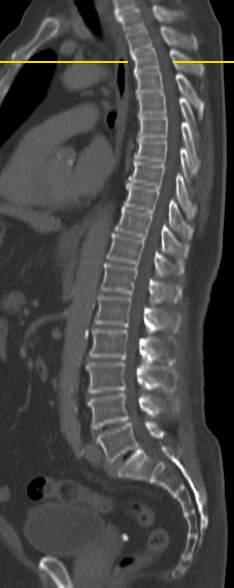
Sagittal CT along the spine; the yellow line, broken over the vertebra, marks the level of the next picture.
The slice is at T3.
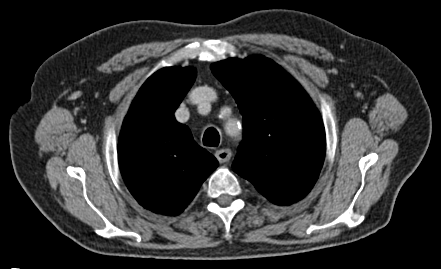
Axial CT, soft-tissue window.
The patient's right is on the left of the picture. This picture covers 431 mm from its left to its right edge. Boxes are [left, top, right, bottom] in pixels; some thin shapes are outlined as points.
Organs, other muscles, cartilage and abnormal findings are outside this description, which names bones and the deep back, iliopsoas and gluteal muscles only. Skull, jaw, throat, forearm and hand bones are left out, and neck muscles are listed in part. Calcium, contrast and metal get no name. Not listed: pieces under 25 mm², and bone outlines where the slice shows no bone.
T3 at [209, 168, 240, 196] and outline 239,200 243,202 243,206 236,210 229,220 228,230 222,217 207,207 210,204 215,204 218,207 226,208. Left rib 3 at [323, 105, 335, 161]. Right rib 2 at [147, 60, 168, 76]. Right rib 3 at [107, 134, 118, 189]. Sternum: [197, 40, 228, 60]. Left scapula at outline 372,152 377,158 365,171 362,188 352,208 354,213 363,217 362,220 355,225 338,222 308,232 312,225 321,226 333,221 351,204 362,184 359,161. Right scapula at outline 70,166 83,170 86,196 100,213 115,227 136,233 139,240 132,235 104,236 97,232 105,223 86,200 82,183 68,173 67,168. The left paraspinal muscles are at [233, 211, 265, 233]. Right paraspinal muscles at [187, 214, 223, 238].